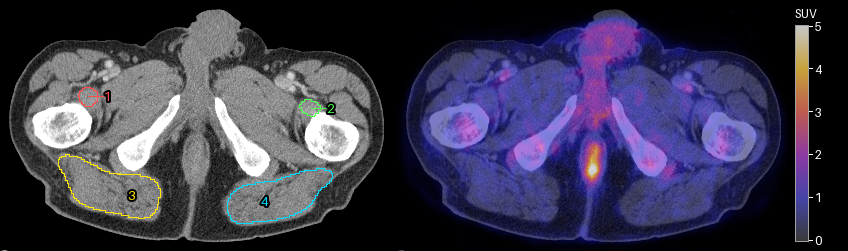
PET/CT with FDG, axial slice; CT on the left, PET fused with CT on the right.
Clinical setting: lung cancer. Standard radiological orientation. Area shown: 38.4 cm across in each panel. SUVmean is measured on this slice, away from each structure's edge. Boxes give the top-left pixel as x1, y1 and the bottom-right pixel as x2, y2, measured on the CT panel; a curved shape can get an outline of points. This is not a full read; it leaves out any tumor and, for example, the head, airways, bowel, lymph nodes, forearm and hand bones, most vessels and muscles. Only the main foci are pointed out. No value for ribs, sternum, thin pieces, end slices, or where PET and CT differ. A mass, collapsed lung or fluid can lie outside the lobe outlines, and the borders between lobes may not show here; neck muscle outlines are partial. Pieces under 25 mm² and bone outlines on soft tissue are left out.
The slice passes through the pelvis.
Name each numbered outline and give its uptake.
1: right iliopsoas, SUVmean about 0.9
2: left iliopsoas, SUVmean about 1.0
3: right gluteus maximus, SUVmean about 0.7
4: left gluteus maximus, SUVmean about 0.6
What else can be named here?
Left inferior pubic (ischiopubic) ramus and ischium: outline 215,97 223,102 227,115 244,138 266,151 269,161 260,175 245,172 236,160 216,113; SUVmean about 1.5
Right inferior pubic (ischiopubic) ramus and ischium: outline 178,94 177,110 150,147 146,163 135,170 125,167 119,160 119,145 146,131; SUVmean about 1.5
Left femur: x1=305 y1=112 x2=359 y2=161; SUVmean about 1.1
Right femur: x1=32 y1=103 x2=91 y2=147; SUVmean about 1.2
There is also increased uptake at x1=191 y1=159 x2=200 y2=176 (peak over SUV 5, where the scale ends), outside the named organs.